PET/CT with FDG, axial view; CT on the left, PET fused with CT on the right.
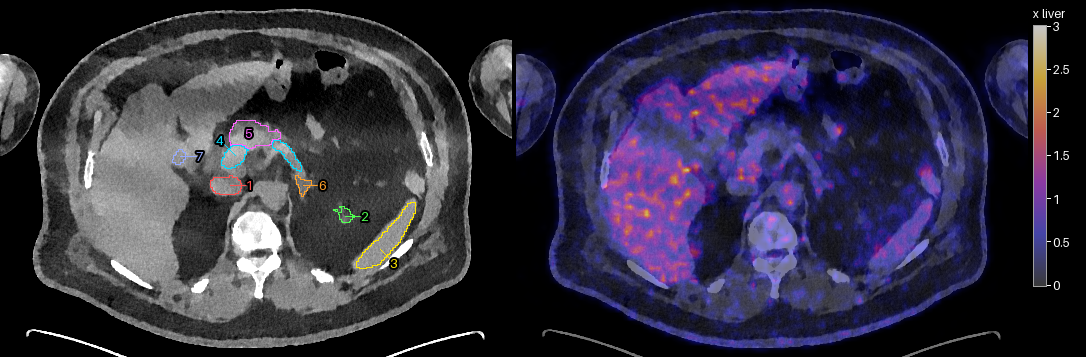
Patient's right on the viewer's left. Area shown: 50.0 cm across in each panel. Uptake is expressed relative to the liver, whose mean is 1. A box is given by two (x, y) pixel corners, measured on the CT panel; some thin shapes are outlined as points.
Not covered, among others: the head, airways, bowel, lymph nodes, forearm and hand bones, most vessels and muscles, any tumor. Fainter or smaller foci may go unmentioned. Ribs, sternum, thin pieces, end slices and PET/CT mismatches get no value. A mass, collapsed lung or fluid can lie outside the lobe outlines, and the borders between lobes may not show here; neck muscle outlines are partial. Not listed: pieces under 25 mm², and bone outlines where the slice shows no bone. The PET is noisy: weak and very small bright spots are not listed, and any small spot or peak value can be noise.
The slice passes through the abdomen.
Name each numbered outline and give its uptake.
1: IVC, about 0.6 x liver
2: left kidney
3: spleen, about 0.8 x liver
4: portal or splenic vein, about 0.7 x liver
5: pancreas, about 0.5 x liver
6: left adrenal
7: gallbladder
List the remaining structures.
Liver: (90, 60)-(269, 279); here 1.0 times the whole liver's mean
Stomach with its contents: (265, 48)-(289, 98); about 0.7 x liver
Aorta: (261, 182)-(286, 208); about 1.0 x liver
Left paraspinal muscles: (266, 267)-(336, 309); about 0.2 x liver
Right paraspinal muscles: (186, 270)-(253, 316); about 0.3 x liver
Vertebrae (parts of two levels): (233, 212)-(280, 264) and (236, 255)-(249, 265) and outline (267, 263) (277, 263) (278, 267) (264, 277) (260, 288) (261, 297) (256, 297) (253, 293) (256, 287) (255, 280) (248, 271) (241, 270) (238, 266) (249, 265) (258, 269); about 0.5 x liver
Right ribs: (84, 152)-(93, 188) and (111, 261)-(151, 288) and (192, 279)-(209, 292)
Left ribs: (421, 133)-(431, 165) and (380, 240)-(411, 268) and (311, 269)-(333, 282)